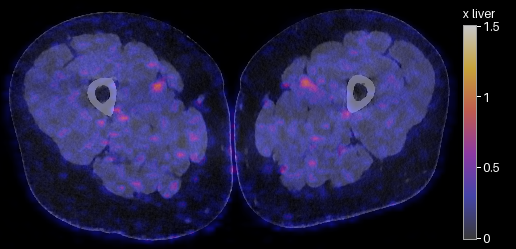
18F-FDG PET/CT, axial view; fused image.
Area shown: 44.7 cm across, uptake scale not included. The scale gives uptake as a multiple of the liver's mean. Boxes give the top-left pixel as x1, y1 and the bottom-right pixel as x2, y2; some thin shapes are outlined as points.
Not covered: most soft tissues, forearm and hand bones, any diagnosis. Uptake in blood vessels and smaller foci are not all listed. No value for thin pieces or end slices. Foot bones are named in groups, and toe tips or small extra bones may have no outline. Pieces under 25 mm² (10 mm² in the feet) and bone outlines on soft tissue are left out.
The slice passes through the thighs.
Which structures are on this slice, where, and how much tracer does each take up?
Left femur, x1=346 y1=74 x2=375 y2=111, about 0.1 x liver. Right femur x1=87 y1=75 x2=117 y2=114: about 0.1 x liver.